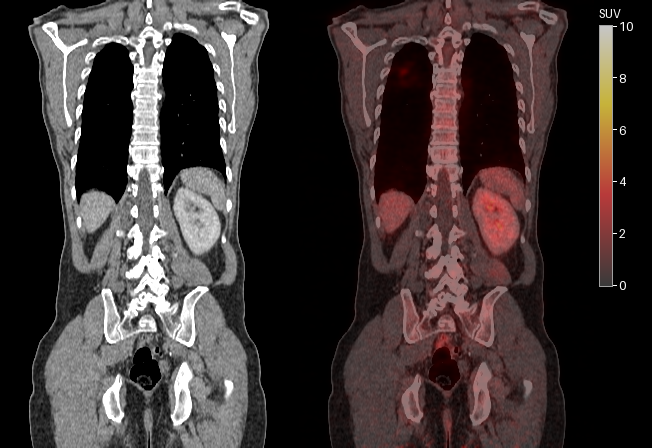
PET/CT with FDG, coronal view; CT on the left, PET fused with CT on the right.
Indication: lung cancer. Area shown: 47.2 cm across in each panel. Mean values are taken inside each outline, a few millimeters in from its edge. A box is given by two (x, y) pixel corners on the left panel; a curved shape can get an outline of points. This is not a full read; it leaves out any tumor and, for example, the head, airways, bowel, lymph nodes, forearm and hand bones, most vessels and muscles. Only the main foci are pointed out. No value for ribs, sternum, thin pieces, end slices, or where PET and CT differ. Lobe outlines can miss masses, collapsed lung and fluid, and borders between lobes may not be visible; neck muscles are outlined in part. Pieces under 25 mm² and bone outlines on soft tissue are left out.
The plane lies in the back part of the trunk.
| Structure | Location | Uptake |
|---|---|---|
| left kidney | (173, 187)-(219, 254) | SUVmean 2.6 |
| liver | (81, 191)-(111, 231) | SUVmean 1.9 |
| left lower lobe | (161, 64)-(224, 190) | SUVmean 0.5 |
| right lower lobe | (76, 81)-(132, 200) | SUVmean 0.5 |
| left upper lobe | (164, 34)-(212, 78) | SUVmean 0.3 |
| right upper lobe | (86, 43)-(132, 89) | SUVmean 0.7 |
| spleen | (180, 169)-(224, 209) | SUVmean 1.9 |
| left deep back muscles | (152, 0)-(170, 29) and (170, 257)-(181, 284) | SUVmean 1.0 |
| right deep back muscles | (105, 246)-(134, 303) and (125, 6)-(144, 35) | SUVmean 0.7 |
| left gluteus maximus | (197, 405)-(240, 447) and (208, 332)-(244, 385) | SUVmean 0.5 |
| right gluteus maximus | (47, 315)-(105, 447) | SUVmean 0.5 |
| left gluteus medius | (195, 294)-(222, 357) | SUVmean 0.6 |
| right gluteus medius | (84, 294)-(103, 342) | SUVmean 0.6 |
| left psoas | (162, 202)-(175, 231) | - |
| left hip bone | (171, 364)-(191, 425) | SUVmean 1.1 |
| left ilium | (176, 287)-(207, 346) | SUVmean 1.3 |
| right ilium | (101, 289)-(119, 342) | SUVmean 1.3 |
| right hip bone | (102, 375)-(122, 421) | SUVmean 1.0 |
| sacrum | (117, 307)-(155, 338) and (155, 304)-(179, 336) and (136, 307)-(143, 308) | SUVmean 1.3 |
| left clavicle | (219, 2)-(239, 10) | SUVmean 0.9 |
| left femur | (225, 381)-(232, 396) | - |
| left scapula | outline (221, 32) (234, 34) (235, 36) (232, 47) (232, 78) (234, 84) (233, 132) (228, 130) (233, 102) (231, 58) (227, 43) (222, 38) and (240, 9)-(257, 23) | SUVmean 0.7 |
| right scapula | outline (50, 21) (55, 22) (59, 40) (67, 47) (79, 41) (86, 41) (85, 44) (79, 44) (66, 54) (64, 87) (66, 92) (65, 104) (70, 118) (70, 125) (67, 125) (64, 111) (64, 54) (43, 29) (43, 24) | SUVmean 1.0 |
| vertebrae (parts of 18 levels) | (147, 0)-(150, 6) and (145, 13)-(151, 23) and (164, 22)-(170, 29) and (140, 26)-(160, 38) and (129, 37)-(144, 50) and (152, 37)-(163, 46) and (137, 49)-(143, 65) and (151, 52)-(158, 68) and (136, 69)-(157, 83) and (135, 84)-(157, 98) and (133, 99)-(157, 113) and (133, 114)-(157, 128) and (131, 131)-(158, 143) and (133, 146)-(157, 162) and (131, 165)-(141, 179) and (147, 165)-(158, 181) and (133, 184)-(136, 196) and (152, 184)-(160, 196) and (129, 204)-(136, 216) and (153, 206)-(157, 216) and (128, 223)-(142, 258) and (149, 225)-(166, 243) and (117, 231)-(121, 235) and (133, 246)-(163, 276) and (127, 247)-(132, 258) and (158, 266)-(167, 280) and (126, 272)-(132, 276) and (134, 274)-(160, 293) and (162, 285)-(167, 293) and (131, 292)-(163, 308) | SUVmean 1.6 |
| right ribs | (93, 37)-(128, 46) and (86, 52)-(95, 63) and (129, 52)-(136, 59) and (133, 62)-(137, 76) and (82, 67)-(90, 78) and (133, 79)-(135, 87) and (78, 86)-(85, 98) and (76, 105)-(81, 119) and (75, 127)-(80, 143) and (129, 146)-(130, 153) and (71, 156)-(76, 170) and (127, 165)-(130, 175) and (72, 186)-(75, 198) and (77, 216)-(80, 226) | - |
| left ribs | (175, 24)-(195, 33) and (164, 37)-(170, 44) and (204, 45)-(213, 55) and (159, 51)-(163, 65) and (213, 64)-(219, 76) and (158, 67)-(160, 74) and (216, 82)-(223, 93) and (218, 99)-(224, 111) and (219, 118)-(224, 132) and (220, 139)-(224, 151) and (225, 167)-(230, 179) and (227, 199)-(230, 209) and (222, 234)-(224, 241) | - |
On PET there is increased uptake at (188, 206)-(191, 209) and (198, 223)-(202, 228), in or next to the left kidney (highest among them: peak SUV 4.3 in this picture).